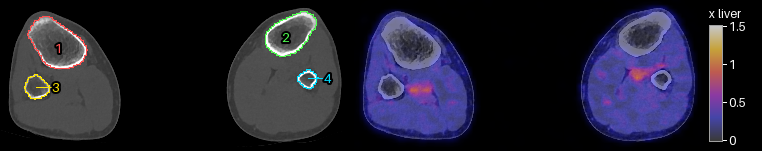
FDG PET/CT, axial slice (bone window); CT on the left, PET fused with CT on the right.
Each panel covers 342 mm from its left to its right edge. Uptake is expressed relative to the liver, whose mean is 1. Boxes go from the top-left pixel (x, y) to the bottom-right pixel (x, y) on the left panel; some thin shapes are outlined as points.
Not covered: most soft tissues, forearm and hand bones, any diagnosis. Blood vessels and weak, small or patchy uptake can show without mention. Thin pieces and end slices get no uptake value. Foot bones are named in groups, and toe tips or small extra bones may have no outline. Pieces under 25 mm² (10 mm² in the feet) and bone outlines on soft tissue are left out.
The slice passes through the lower legs.
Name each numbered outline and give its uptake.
1: right tibia, about 0.1 x liver
2: left tibia, about 0.1 x liver
3: right fibula, about 0.1 x liver
4: left fibula, about 0.1 x liver